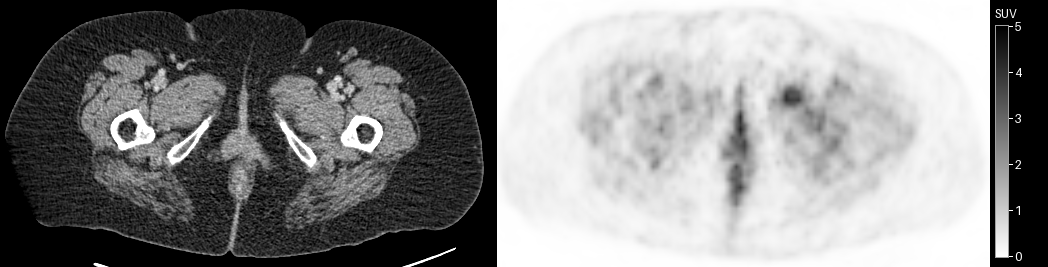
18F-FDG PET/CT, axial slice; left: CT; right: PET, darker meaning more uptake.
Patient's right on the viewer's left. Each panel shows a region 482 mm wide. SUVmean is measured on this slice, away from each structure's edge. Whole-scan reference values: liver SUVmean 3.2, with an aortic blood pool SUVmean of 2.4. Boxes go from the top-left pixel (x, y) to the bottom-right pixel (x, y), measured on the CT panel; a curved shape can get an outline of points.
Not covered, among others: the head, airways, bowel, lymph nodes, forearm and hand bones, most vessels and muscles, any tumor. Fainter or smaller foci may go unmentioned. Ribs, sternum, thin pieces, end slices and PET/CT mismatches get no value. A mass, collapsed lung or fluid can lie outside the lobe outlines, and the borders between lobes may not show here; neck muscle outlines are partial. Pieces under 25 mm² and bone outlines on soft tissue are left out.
The slice passes through the pelvis.
The left gluteus maximus is at (291, 162) to (384, 224), SUVmean about 0.7. Right gluteus maximus (97, 161) to (188, 217): SUVmean about 0.7. The left inferior pubic (ischiopubic) ramus and ischium are at outline (277, 114) (288, 129) (310, 148) (316, 157) (313, 166) (304, 163) (289, 144) (288, 137) (278, 123), SUVmean about 1.3. The right inferior pubic (ischiopubic) ramus and ischium are at outline (209, 116) (210, 123) (190, 152) (182, 160) (172, 164) (167, 153) (187, 139), SUVmean about 0.9. Left femur, (340, 115) to (382, 151), SUVmean about 1.0. The right femur is at (110, 109) to (154, 149), SUVmean about 0.8.